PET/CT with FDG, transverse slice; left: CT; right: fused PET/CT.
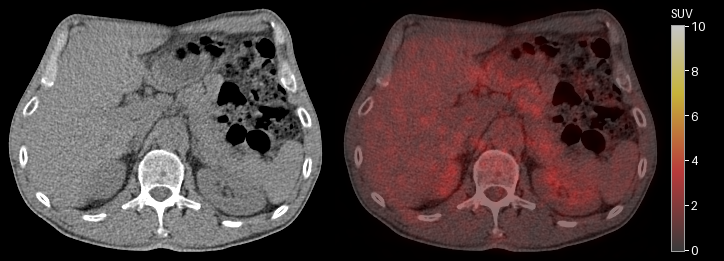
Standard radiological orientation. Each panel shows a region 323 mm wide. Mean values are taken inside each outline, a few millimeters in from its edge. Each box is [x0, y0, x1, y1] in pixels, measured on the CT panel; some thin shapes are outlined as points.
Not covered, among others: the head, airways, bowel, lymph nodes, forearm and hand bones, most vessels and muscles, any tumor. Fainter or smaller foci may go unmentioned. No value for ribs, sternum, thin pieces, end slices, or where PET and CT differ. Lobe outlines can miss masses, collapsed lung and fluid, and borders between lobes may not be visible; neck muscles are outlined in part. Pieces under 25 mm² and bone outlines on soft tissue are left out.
Abdomen.
The left adrenal gland is at [193, 146, 200, 158]. The right adrenal gland is at [126, 135, 143, 153]. Left kidney, [199, 169, 263, 213], SUVmean about 1.9, above the liver. Right kidney, [95, 162, 125, 191], SUVmean about 2.5, above the liver. The liver is at [29, 28, 169, 205], SUVmean about 1.5. Pancreas outline 193,83 198,83 208,97 205,124 228,146 225,153 207,153 199,138 198,122 178,99 178,92: SUVmean about 2.1, above the liver. The spleen is at [219, 140, 302, 202], SUVmean about 1.4, similar to the liver. The stomach is at [152, 40, 223, 88], SUVmean about 1.5, similar to the liver. The aorta is at [156, 122, 186, 148], SUVmean about 1.7, similar to the liver. Inferior vena cava [135, 115, 155, 134]: SUVmean about 1.4, similar to the liver. Portal and splenic vein: [118, 100, 148, 114]. Left deep back muscles, [166, 209, 228, 242], SUVmean about 0.7. Right deep back muscles [87, 208, 155, 238]: SUVmean about 0.9. The left psoas is at [187, 171, 192, 191]. Right psoas at [129, 177, 134, 190]. Vertebra, outline 150,151 171,152 180,160 183,178 177,195 198,203 198,208 179,207 175,202 166,205 161,212 161,233 154,205 122,207 141,195 139,163, SUVmean about 1.8. Right ribs at [24, 97, 37, 114] and [19, 146, 26, 164] and [36, 192, 49, 205] and [82, 214, 105, 221]. Left ribs at [298, 108, 309, 125] and [304, 157, 311, 176] and [273, 205, 288, 218] and [222, 222, 241, 225].